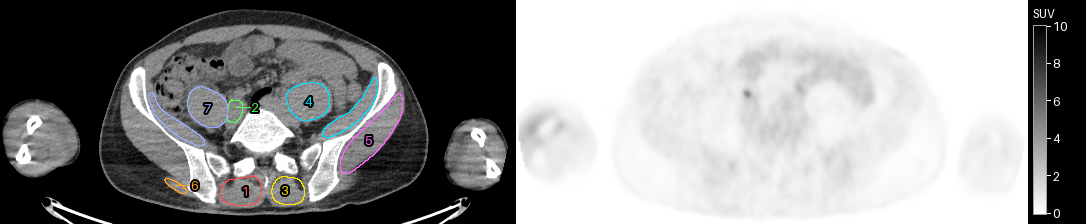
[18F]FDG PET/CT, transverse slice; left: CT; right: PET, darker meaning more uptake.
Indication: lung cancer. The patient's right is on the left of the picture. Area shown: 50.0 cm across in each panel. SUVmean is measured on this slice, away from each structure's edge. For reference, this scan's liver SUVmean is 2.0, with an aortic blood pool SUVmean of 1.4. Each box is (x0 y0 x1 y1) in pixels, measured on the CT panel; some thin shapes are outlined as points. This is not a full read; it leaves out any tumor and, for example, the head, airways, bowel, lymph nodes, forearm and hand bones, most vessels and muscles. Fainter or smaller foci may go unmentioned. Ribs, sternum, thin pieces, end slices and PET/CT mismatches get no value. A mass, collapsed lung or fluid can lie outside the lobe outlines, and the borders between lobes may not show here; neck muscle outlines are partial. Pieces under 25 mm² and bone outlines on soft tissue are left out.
The slice passes through the pelvis.
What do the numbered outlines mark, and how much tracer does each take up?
1: right paraspinal muscles, mean SUV 0.6
2: right iliac vein, mean SUV 1.5, below the liver
3: left paraspinal muscles, mean SUV 0.7
4: left psoas and iliacus, mean SUV 0.5
5: left gluteus medius, mean SUV 0.7
6: right gluteus maximus
7: right psoas and iliacus, mean SUV 0.6
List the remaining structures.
Right iliac artery: (232 88 244 99)
Left iliac vein: (263 97 295 125); mean SUV 1.5, below the liver
Right gluteus medius: outline 123,100 127,100 181,154 188,168 185,179 174,176 132,142 122,125; mean SUV 0.9
Left iliac bone: outline 381,62 392,71 395,91 343,144 336,161 335,185 323,197 313,201 308,184 317,169 323,144 353,130 369,112 379,91 378,64; mean SUV 1.1
Right iliac bone: outline 139,67 144,70 145,97 152,114 177,139 203,152 215,186 213,202 203,201 188,188 190,168 184,151 134,104 129,84 131,74; mean SUV 1.1
Sacrum: (206 153 228 175) and (300 144 320 168) and (234 161 251 170) and (277 157 293 165); mean SUV 1.4
Vertebra: (231 110 292 150) and (277 164 282 169); mean SUV 1.6